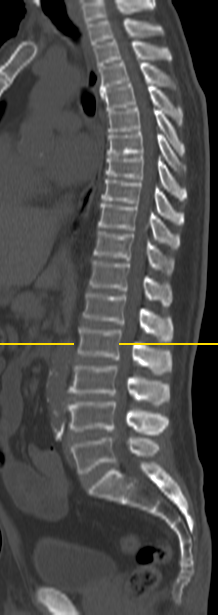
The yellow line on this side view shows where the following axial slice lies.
Level: L2.
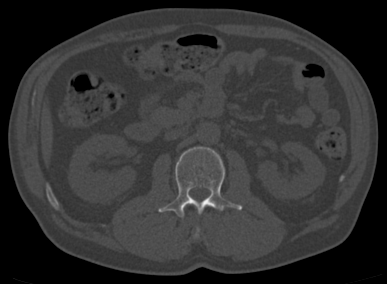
CT, axial slice, bone window.
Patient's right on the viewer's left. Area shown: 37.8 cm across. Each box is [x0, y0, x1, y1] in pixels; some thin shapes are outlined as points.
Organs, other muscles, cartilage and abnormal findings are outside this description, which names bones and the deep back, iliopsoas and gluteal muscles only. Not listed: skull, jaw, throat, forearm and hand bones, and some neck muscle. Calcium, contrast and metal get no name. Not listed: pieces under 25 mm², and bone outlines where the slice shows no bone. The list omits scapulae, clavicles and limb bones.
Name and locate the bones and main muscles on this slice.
[{"structure": "L2 vertebra", "location": "[159, 147, 241, 217]"}, {"structure": "right 11th rib", "location": "[46, 182, 58, 207]"}, {"structure": "left deep back muscles", "location": "[205, 208, 281, 255]"}, {"structure": "right deep back muscles", "location": "[116, 213, 193, 258]"}, {"structure": "left psoas", "location": "[227, 153, 249, 197]"}, {"structure": "right psoas", "location": "[151, 156, 172, 200]"}]